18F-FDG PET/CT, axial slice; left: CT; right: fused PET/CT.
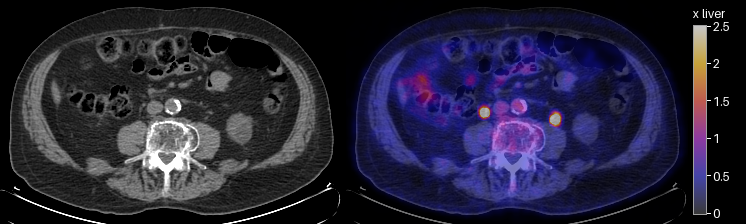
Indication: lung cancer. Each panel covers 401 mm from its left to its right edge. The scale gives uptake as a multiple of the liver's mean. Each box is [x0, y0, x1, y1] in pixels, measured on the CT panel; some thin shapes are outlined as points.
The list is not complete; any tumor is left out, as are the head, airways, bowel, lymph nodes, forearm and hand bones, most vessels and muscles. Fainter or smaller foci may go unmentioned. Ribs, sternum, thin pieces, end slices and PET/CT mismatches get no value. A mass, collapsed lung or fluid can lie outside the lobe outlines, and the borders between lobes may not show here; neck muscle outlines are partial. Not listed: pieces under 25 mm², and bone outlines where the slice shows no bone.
The slice passes through the abdomen.
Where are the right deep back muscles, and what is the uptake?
At [109, 169, 160, 199]; mean uptake 0.4 times the liver's.
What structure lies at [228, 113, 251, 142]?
Left kidney.
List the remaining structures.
Inferior vena cava: [147, 101, 163, 114]
Vertebrae (parts of two levels): outline 166,121 180,123 188,129 188,154 205,167 190,162 186,170 178,162 174,162 168,172 168,186 165,190 165,173 156,161 150,167 143,166 140,158 125,161 145,151 153,124 and [151, 162, 158, 168] and [171, 163, 181, 169]; mean uptake 0.8 times the liver's
Left deep back muscles: [172, 171, 220, 199]; mean uptake 0.4 times the liver's
Aorta: [165, 98, 181, 114]
Left psoas: [198, 124, 218, 158]; mean uptake 0.4 times the liver's
Right psoas: [119, 122, 145, 154]; mean uptake 0.5 times the liver's
Liver: [51, 83, 60, 102]
There is also increased uptake at [204, 113, 214, 124] and [134, 107, 143, 117] (highest among them: peak over 2.5 x liver, where the scale ends), outside the named organs.